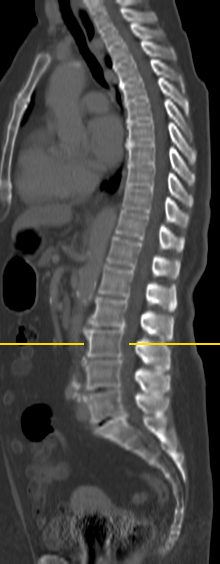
Sagittal CT along the spine; the yellow line, broken over the vertebra, marks the level of the next picture.
The line crosses the L3 vertebral body.
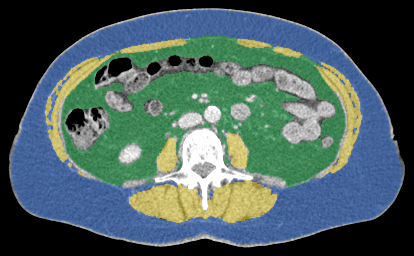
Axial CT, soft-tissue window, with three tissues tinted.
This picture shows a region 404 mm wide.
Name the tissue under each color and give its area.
Green: visceral fat, 189 cm²
Yellow: skeletal muscle, 86 cm²
Blue: subcutaneous fat, 279 cm²